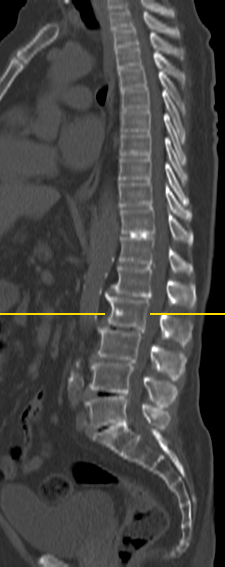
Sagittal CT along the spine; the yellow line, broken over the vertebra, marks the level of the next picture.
The line runs through the body of L2.
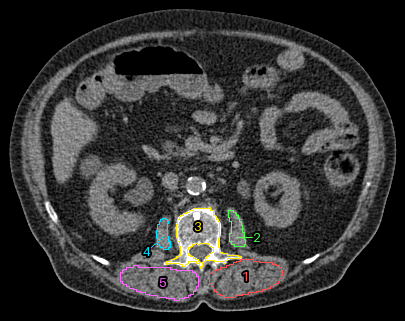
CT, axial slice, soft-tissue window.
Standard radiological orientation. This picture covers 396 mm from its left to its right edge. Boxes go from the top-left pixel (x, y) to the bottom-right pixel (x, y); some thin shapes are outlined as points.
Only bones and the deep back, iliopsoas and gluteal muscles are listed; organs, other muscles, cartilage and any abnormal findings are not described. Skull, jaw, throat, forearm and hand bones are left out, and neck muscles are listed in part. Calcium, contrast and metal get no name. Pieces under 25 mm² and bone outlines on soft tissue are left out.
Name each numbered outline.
1: left paraspinal muscles
2: left psoas muscle
3: L2
4: right psoas muscle
5: right paraspinal muscles
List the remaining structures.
Left rib 12: (303, 255) to (318, 261)
Right rib 11: (45, 202) to (56, 221)
Right rib 12: (92, 255) to (107, 263)